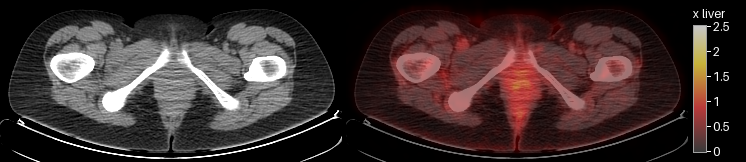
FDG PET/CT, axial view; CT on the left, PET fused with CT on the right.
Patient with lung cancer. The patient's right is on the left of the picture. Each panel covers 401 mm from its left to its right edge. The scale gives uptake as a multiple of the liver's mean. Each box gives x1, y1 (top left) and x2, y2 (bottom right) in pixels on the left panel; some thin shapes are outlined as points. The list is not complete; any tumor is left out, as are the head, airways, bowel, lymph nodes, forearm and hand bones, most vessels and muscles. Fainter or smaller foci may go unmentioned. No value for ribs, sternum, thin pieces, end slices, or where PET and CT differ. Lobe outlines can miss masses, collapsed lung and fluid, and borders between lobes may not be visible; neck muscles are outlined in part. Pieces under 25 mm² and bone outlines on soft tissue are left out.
Pelvis.
On this slice:
Left gluteus maximus: x1=213 y1=85 x2=290 y2=129; about 0.3 x liver
Right gluteus maximus: outline 55,85 77,90 101,111 127,114 133,121 120,125 91,118 57,101 52,92; about 0.3 x liver
Left iliopsoas muscle: x1=241 y1=50 x2=253 y2=61
Right iliopsoas muscle: x1=88 y1=41 x2=105 y2=56; about 0.3 x liver
Left ischium and pubis: outline 182,50 195,68 237,101 235,109 223,106 203,81 178,60 178,54
Right ischium and pubis: outline 165,49 169,51 168,61 140,81 117,110 107,110 102,102 103,97 133,82 155,63; about 0.4 x liver
Left femur: x1=245 y1=56 x2=286 y2=81; about 0.5 x liver
Right femur: x1=51 y1=52 x2=94 y2=82; about 0.5 x liver